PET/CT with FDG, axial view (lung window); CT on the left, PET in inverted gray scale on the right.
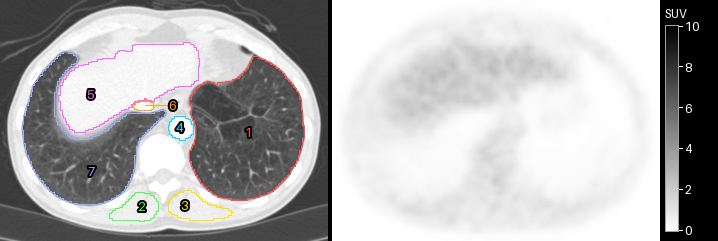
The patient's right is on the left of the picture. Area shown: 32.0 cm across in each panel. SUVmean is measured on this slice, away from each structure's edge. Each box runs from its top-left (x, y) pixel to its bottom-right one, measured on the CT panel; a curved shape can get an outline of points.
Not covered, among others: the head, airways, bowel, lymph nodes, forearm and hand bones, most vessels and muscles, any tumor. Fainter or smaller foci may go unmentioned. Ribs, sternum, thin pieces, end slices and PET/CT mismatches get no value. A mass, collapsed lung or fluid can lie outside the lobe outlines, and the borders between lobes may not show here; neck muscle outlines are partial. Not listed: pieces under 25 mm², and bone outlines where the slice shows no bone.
Lower chest and upper abdomen.
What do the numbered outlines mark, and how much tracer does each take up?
1: left lower lobe, SUVmean 0.2
2: right deep back muscles, SUVmean 0.9
3: left deep back muscles, SUVmean 0.9
4: aorta, SUVmean 0.9
5: liver, SUVmean 1.9
6: inferior vena cava
7: right lower lobe, SUVmean 0.4
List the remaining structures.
Vertebra: (140, 135) to (183, 174) and (149, 180) to (177, 202); SUVmean 1.2
Right ribs: (29, 67) to (41, 83) and (17, 108) to (24, 127) and (23, 158) to (36, 181) and (106, 193) to (127, 206) and (62, 201) to (85, 211)
Left ribs: (294, 78) to (304, 95) and (305, 118) to (311, 137) and (286, 162) to (301, 184) and (199, 189) to (218, 201) and (242, 196) to (267, 206)